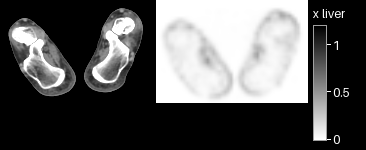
PET/CT with FDG, transverse slice; left: CT; right: PET, darker meaning more uptake.
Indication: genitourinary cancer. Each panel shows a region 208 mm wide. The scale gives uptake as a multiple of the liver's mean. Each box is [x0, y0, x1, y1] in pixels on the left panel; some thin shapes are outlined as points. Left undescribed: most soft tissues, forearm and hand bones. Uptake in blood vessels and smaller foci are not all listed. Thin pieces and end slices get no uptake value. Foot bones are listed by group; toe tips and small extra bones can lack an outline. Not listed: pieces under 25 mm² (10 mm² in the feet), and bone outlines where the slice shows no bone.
The slice passes through the ankles or feet.
Left tarsal bones, [93, 17, 134, 82], about 0.1 x liver. Right tarsal bones, [13, 27, 64, 87], about 0.1 x liver.